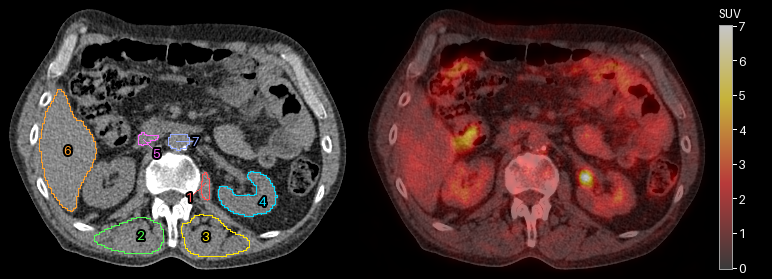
[18F]FDG PET/CT, axial slice; CT on the left, PET fused with CT on the right.
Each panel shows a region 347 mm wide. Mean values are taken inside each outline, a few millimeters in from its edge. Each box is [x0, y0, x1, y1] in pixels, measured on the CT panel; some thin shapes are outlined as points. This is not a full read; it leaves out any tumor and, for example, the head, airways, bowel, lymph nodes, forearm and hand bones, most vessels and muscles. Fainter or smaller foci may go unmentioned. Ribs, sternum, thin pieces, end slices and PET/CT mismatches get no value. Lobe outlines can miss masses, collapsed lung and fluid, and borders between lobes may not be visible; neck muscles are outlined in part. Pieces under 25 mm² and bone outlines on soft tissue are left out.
Abdomen.
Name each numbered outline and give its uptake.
1: left psoas muscle
2: right paraspinal muscles, mean SUV 0.8
3: left paraspinal muscles, mean SUV 0.8
4: left kidney, mean SUV 2.1
5: IVC
6: liver, mean SUV 1.7
7: aorta, mean SUV 1.6
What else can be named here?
Right kidney: [82, 157, 135, 208]; mean SUV 2.4
Right psoas muscle: [138, 178, 144, 196]
Vertebrae (parts of two levels): [147, 154, 198, 219] and [153, 197, 161, 217] and [159, 205, 183, 245]; mean SUV 1.9
Right ribs: [41, 92, 50, 105] and [30, 125, 36, 142] and [37, 178, 47, 196] and [74, 223, 90, 228]
Left ribs: [319, 109, 326, 117] and [322, 135, 330, 151] and [316, 185, 323, 200] and [261, 231, 278, 236]
Increased uptake in or close to the left kidney lies at [220, 171, 232, 185]; peak above the display maximum of SUV 7.
Further areas of uptake in the abdomen or pelvis: [97, 128, 116, 144]; SUV up to 5.0 here.